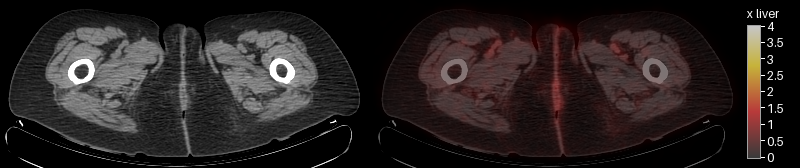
[18F]FDG PET/CT, transverse slice; left: CT; right: fused PET/CT.
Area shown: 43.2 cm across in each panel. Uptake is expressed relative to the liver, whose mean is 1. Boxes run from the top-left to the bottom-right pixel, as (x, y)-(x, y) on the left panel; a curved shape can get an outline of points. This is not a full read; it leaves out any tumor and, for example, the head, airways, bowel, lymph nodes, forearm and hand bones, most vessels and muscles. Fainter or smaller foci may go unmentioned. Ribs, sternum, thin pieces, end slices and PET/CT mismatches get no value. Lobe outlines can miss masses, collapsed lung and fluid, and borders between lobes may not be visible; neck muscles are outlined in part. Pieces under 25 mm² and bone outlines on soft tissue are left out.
Level of the upper thighs, below the pelvic bones.
| Structure | Location | Uptake |
|---|---|---|
| left gluteus maximus | (262, 92)-(304, 119) | about 0.2 x liver |
| right gluteus maximus | (60, 92)-(132, 129) | about 0.2 x liver |
| left femur | (269, 58)-(294, 83) | about 0.2 x liver |
| right femur | (68, 58)-(94, 83) | about 0.2 x liver |